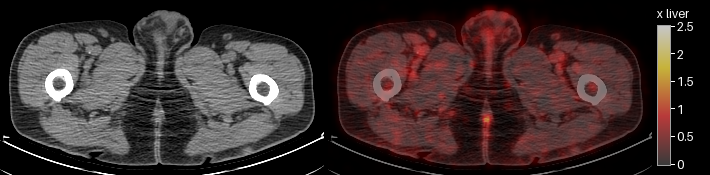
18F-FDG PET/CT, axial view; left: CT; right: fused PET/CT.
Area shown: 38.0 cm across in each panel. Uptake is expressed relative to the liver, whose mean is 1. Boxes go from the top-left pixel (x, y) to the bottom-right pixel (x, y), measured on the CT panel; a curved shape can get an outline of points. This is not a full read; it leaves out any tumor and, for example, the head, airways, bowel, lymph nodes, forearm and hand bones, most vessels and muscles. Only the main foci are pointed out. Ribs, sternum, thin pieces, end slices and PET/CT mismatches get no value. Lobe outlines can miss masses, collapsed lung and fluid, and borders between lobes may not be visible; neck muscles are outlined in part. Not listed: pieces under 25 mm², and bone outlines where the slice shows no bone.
Level of the upper thighs, below the pelvic bones.
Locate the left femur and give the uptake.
At (249, 74) to (278, 104); about 0.3 x liver.
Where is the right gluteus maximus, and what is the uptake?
At (43, 111) to (125, 150); about 0.3 x liver.
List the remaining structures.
Left gluteus maximus: (189, 114) to (274, 153); about 0.3 x liver
Right femur: (45, 68) to (73, 100); about 0.3 x liver